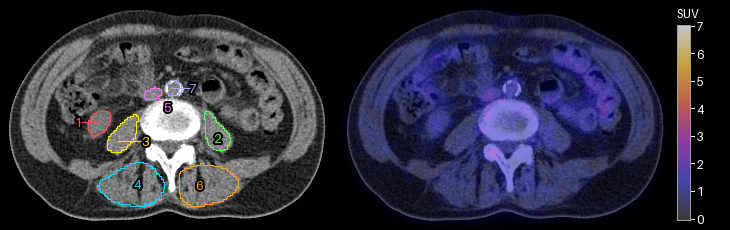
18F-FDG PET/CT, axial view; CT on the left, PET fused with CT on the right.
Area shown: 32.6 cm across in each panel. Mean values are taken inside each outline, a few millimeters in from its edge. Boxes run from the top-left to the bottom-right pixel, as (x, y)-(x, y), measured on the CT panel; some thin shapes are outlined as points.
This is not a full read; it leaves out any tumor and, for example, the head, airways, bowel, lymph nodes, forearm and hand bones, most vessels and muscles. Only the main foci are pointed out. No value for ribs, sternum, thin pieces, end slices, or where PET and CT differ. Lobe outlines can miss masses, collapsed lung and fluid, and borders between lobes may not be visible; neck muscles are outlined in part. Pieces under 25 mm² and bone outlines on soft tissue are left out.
Abdominal level.
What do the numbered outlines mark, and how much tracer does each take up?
1: right kidney
2: left psoas, SUVmean about 1.0
3: right psoas, SUVmean about 0.8
4: right deep back muscles, SUVmean about 0.7
5: inferior vena cava
6: left deep back muscles, SUVmean about 0.8
7: aorta, SUVmean about 1.5
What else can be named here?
Vertebrae (parts of two levels): (140, 100)-(199, 139) and (145, 145)-(153, 158) and (182, 145)-(195, 162) and outline (154, 146) (163, 151) (168, 160) (179, 150) (186, 151) (189, 157) (173, 173) (173, 190) (170, 189) (170, 182) (162, 165) (156, 159) (151, 159); SUVmean about 1.6